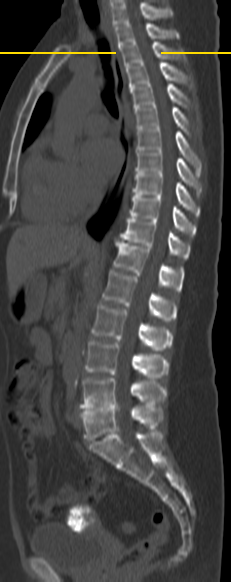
The yellow line on this side view shows where the following axial slice lies.
The line crosses the T3 vertebral body.
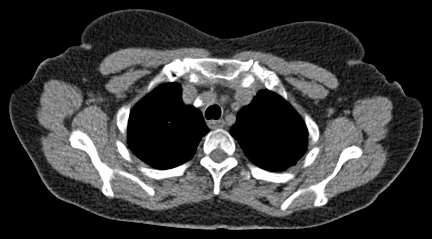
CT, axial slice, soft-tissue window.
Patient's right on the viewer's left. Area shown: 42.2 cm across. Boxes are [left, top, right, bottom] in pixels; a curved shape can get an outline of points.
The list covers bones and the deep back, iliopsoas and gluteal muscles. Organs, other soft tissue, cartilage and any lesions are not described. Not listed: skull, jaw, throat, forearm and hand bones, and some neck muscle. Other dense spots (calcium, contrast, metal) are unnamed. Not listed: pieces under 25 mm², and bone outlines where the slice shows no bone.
The T3 vertebra is at [204, 128, 234, 153] and outline 204,158 211,159 215,164 220,164 229,158 237,162 218,179 217,193 215,193 212,173 201,164 201,159. Left 1st rib at [266, 71, 286, 98]. Left 2nd rib at [306, 117, 319, 141]. Left 3rd rib: [304, 148, 317, 166]. Left 4th rib at [249, 166, 291, 181]. Right 1st rib: outline 176,61 180,64 178,70 180,73 174,80 159,81 149,89 150,84 163,73 166,65 174,64. The right 2nd rib is at [118, 108, 128, 132]. Right 3rd rib: [118, 142, 129, 160]. Right 4th rib at [142, 164, 188, 178]. The sternum is at [189, 58, 251, 79]. Left clavicle at [241, 74, 254, 86]. Right clavicle: [189, 72, 199, 81]. The left scapula is at outline 352,145 359,147 361,153 345,161 328,182 324,189 326,202 314,205 314,193 306,190 282,207 295,192 316,185 330,175 342,151. The right scapula is at outline 77,129 91,139 104,163 113,170 136,177 152,192 150,194 136,181 114,171 110,180 112,194 105,194 102,179 89,155 70,142. Left deep back muscles at [223, 171, 252, 195]. Right deep back muscles at [183, 170, 211, 193].